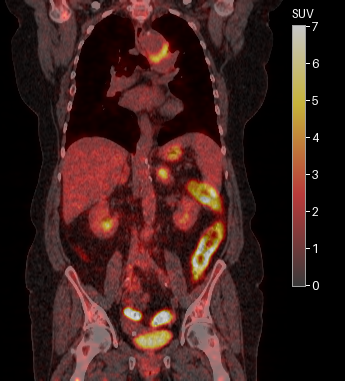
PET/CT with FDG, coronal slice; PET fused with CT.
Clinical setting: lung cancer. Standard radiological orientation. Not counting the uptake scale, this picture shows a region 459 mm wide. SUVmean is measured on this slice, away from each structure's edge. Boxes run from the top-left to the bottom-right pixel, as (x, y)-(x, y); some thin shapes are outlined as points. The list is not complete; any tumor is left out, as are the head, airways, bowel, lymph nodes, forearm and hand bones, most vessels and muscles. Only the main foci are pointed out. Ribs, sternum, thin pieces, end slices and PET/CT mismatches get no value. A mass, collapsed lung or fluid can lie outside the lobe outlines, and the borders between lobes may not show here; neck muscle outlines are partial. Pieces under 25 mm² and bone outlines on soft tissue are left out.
The plane lies in the middle of the trunk.
On this slice:
Left adrenal gland: (156, 163)-(172, 185)
Right adrenal gland: (118, 161)-(128, 187)
Urinary bladder: (133, 327)-(171, 348); peak SUV 6.6 in this picture
Left kidney: (172, 197)-(200, 228); SUVmean 2.4
Right kidney: (89, 201)-(117, 237); SUVmean 2.6
Liver: (62, 137)-(127, 224); SUVmean 2.0
Left lower lobe: (158, 90)-(219, 144); SUVmean 0.4
Right lower lobe: (65, 98)-(139, 151); SUVmean 0.3
Right middle lobe: (74, 88)-(106, 100)
Left upper lobe: (153, 15)-(211, 97); SUVmean 0.3
Right upper lobe: (76, 15)-(133, 93); SUVmean 0.3
Spleen: (164, 133)-(221, 196); SUVmean 1.7
Stomach: (158, 146)-(180, 159); SUVmean 2.7; within 1 cm of its outline or inside it: peak SUV 4.4 in this picture
Myocardium: (162, 99)-(182, 115); SUVmean 0.9
Left atrium: (125, 86)-(160, 110); SUVmean 1.4
Aorta: (135, 131)-(155, 237) and (143, 30)-(166, 53); SUVmean 1.6
Left iliac artery: outline (149, 259) (153, 259) (155, 261) (155, 264) (161, 270) (169, 283) (169, 286) (165, 286) (163, 282) (159, 281) (158, 272) (150, 266)
Right iliac artery: (122, 267)-(131, 286)
Left common iliac vein: (136, 255)-(149, 271)
Left iliac vein: (170, 297)-(177, 309)
Right common iliac vein: (126, 253)-(135, 271); SUVmean 1.4
Right iliac vein: (115, 287)-(121, 303)
Inferior vena cava: (129, 225)-(137, 252)
Pulmonary artery: (154, 54)-(169, 72) and (112, 77)-(132, 91); SUVmean 1.3
Left gluteus medius: (219, 272)-(237, 333); SUVmean 0.6
Right gluteus medius: (53, 280)-(70, 344); SUVmean 0.7
Left gluteus minimus: (210, 285)-(226, 335); SUVmean 0.6
Right gluteus minimus: (70, 289)-(81, 335); SUVmean 0.7
Left iliopsoas: outline (167, 251) (172, 253) (179, 263) (187, 293) (190, 293) (196, 285) (202, 282) (209, 272) (208, 281) (202, 292) (186, 307) (170, 290) (165, 260); SUVmean 0.8
Right iliopsoas: (83, 253)-(120, 309); SUVmean 0.8
Left ilium and acetabulum: outline (217, 259) (221, 259) (225, 267) (221, 275) (216, 278) (210, 293) (208, 312) (211, 322) (209, 324) (196, 324) (188, 333) (183, 334) (183, 342) (181, 344) (181, 328) (184, 315) (187, 308) (203, 292); SUVmean 1.4
Left inferior pubic (ischiopubic) ramus: (162, 357)-(169, 367)
Right ilium and acetabulum: outline (67, 267) (73, 268) (84, 292) (105, 313) (110, 326) (113, 328) (116, 346) (114, 346) (113, 342) (109, 342) (100, 331) (95, 329) (87, 331) (84, 329) (85, 313) (81, 298) (72, 283) (68, 281) (67, 276) (64, 275) (64, 270); SUVmean 1.4
Right inferior pubic (ischiopubic) ramus: (129, 357)-(134, 369)
Left clavicle: (183, 0)-(190, 3)
Right clavicle: (92, 2)-(99, 8)
Left femur: (187, 323)-(229, 380); SUVmean 0.7
Right femur: (70, 327)-(110, 380); SUVmean 0.8
Left humerus: (214, 0)-(232, 16); SUVmean 0.7
Right humerus: (49, 0)-(70, 22); SUVmean 1.4
Vertebrae (parts of two levels): (129, 0)-(149, 5) and (132, 6)-(148, 18); SUVmean 1.8
Right ribs: (102, 11)-(110, 18) and (87, 26)-(92, 33) and (78, 41)-(83, 48) and (74, 56)-(78, 63) and (71, 71)-(73, 78) and (70, 84)-(75, 95) and (67, 101)-(71, 110) and (64, 122)-(66, 130) and (60, 146)-(63, 157) and (58, 173)-(59, 181)
Left ribs: (170, 9)-(178, 16) and (189, 23)-(195, 29) and (200, 41)-(204, 48) and (205, 58)-(209, 65) and (210, 75)-(213, 82) and (213, 90)-(216, 97) and (215, 105)-(218, 113) and (219, 126)-(221, 134) and (222, 146)-(224, 153) and (225, 171)-(227, 177)
Increased uptake in or close to the right kidney lies at (103, 220)-(110, 228); peak SUV 6.0 in this picture.
Focal uptake in the left adrenal gland, at (159, 169)-(166, 177): peak SUV 5.8 in this picture. Focal uptake in the chest, left of the midline, next to the aorta and the pulmonary artery, at (147, 45)-(168, 61): peak SUV 5.7 in this picture.
There is also increased uptake at (191, 223)-(221, 279) (peak above SUV 7, the top of the scale), outside the named organs. Uptake is also increased at (188, 182)-(219, 209), (151, 310)-(171, 326) and (123, 308)-(141, 320) (brightest of these: peak above SUV 7, the top of the scale).